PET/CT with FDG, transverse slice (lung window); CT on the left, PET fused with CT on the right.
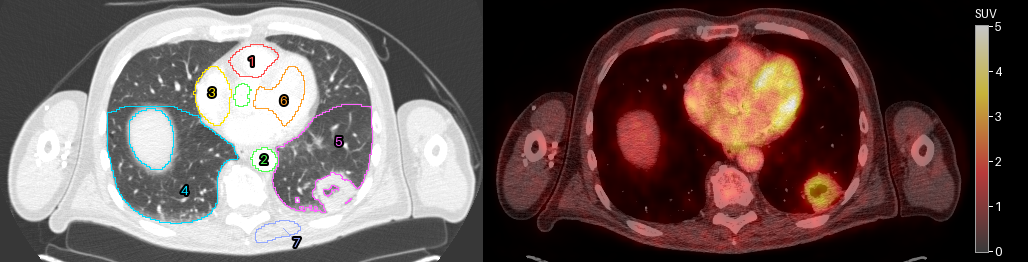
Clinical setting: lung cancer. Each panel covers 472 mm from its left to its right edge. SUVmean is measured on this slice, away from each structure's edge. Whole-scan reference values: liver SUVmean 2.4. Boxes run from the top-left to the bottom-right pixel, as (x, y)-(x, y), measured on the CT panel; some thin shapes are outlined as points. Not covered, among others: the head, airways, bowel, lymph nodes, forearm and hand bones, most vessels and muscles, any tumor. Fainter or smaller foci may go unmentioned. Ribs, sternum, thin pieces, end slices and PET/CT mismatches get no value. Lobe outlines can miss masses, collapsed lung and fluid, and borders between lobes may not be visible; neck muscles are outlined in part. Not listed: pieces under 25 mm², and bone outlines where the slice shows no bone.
Lower chest and upper abdomen.
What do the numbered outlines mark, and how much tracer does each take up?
1: right ventricle, SUVmean 1.9, below the liver
2: aorta, SUVmean 2.3, similar to the liver
3: right atrium, SUVmean 2.2, similar to the liver
4: right lower lobe, SUVmean 0.5, well below the liver
5: left lower lobe, SUVmean 0.6, well below the liver
6: left ventricle, SUVmean 2.8, above the liver
7: left deep back muscles, SUVmean 0.9
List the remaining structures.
Liver: (135, 117)-(166, 159)
Right middle lobe: (107, 40)-(238, 116); SUVmean 0.5, well below the liver
Left upper lobe: (265, 34)-(371, 116); SUVmean 0.4, well below the liver
Myocardium: outline (288, 54) (307, 58) (317, 77) (317, 97) (311, 113) (291, 133) (285, 133) (284, 127) (293, 119) (304, 99) (304, 75) (297, 66) (288, 65) (274, 86) (265, 88) (259, 85) (259, 77) (268, 67); SUVmean 3.5, above the liver
Left atrium: (225, 109)-(283, 143); SUVmean 2.4, similar to the liver
Right deep back muscles: (196, 226)-(243, 243); SUVmean 0.8
Left humerus: (424, 135)-(446, 165); SUVmean 0.8
Right humerus: (36, 130)-(59, 164); SUVmean 0.8
Sternum: (218, 25)-(251, 38)
Vertebra: (224, 164)-(264, 208) and (225, 212)-(269, 231); SUVmean 1.6
Right ribs: (110, 55)-(129, 82) and (99, 112)-(106, 134) and (101, 151)-(109, 170) and (108, 186)-(123, 210) and (141, 221)-(175, 236)
Left ribs: (309, 31)-(321, 39) and (356, 60)-(371, 86) and (373, 112)-(380, 133) and (372, 146)-(378, 165) and (355, 178)-(371, 203) and (308, 215)-(340, 227)
Focal uptake in the chest, left of the midline, next to the left lower lobe, at (322, 180)-(334, 191): peak SUV 3.5 in this picture. A focus of increased uptake lies in the chest, left of the midline, next to the left lower lobe, at (329, 196)-(336, 202); peak SUV 3.5 in this picture.